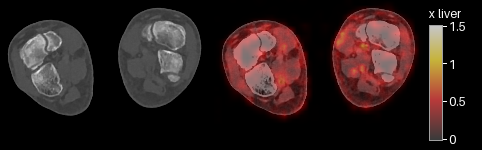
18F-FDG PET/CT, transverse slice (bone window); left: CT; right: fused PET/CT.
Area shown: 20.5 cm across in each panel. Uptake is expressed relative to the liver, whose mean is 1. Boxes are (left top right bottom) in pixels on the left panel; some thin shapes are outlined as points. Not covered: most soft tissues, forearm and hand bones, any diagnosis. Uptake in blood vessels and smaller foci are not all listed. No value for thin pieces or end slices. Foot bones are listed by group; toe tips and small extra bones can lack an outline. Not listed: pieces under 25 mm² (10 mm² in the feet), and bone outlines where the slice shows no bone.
Ankle or foot level.
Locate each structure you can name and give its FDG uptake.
Left tarsal bones, (141 21 185 81), mean uptake 0.2 times the liver's. Right tarsal bones, (20 30 62 95), mean uptake 0.2 times the liver's.